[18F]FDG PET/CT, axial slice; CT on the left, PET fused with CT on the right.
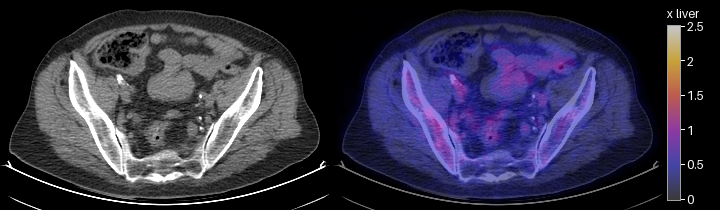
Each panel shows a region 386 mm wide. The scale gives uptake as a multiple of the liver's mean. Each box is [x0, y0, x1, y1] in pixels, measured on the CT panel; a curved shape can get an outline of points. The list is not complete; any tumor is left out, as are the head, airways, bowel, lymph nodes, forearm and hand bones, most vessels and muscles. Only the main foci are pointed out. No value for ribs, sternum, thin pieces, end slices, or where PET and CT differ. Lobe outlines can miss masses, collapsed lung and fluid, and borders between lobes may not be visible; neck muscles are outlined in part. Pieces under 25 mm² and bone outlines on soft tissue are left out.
Pelvic level.
The left iliac artery is at [200, 92, 205, 97]. Right iliac artery: [117, 75, 125, 86]. Left iliac vein: [204, 94, 213, 107]. Right iliac vein at [120, 86, 129, 102]. Left gluteus maximus outline 266,143 271,145 271,150 263,158 225,177 213,181 205,179 239,151: mean uptake 0.3 times the liver's. The right gluteus maximus is at outline 52,141 61,142 89,155 122,176 127,184 111,182 66,161 54,151, mean uptake 0.3 times the liver's. Left gluteus medius [241, 69, 296, 143]: mean uptake 0.3 times the liver's. Right gluteus medius outline 48,69 52,70 51,89 55,101 65,115 91,138 95,145 94,151 53,137 40,126 36,90 41,74: mean uptake 0.4 times the liver's. Left gluteus minimus outline 270,68 275,68 277,72 274,99 260,117 247,124 247,119 262,100 265,75: mean uptake 0.3 times the liver's. Right gluteus minimus outline 60,62 64,64 68,96 82,117 83,126 65,111 56,96 54,73: mean uptake 0.4 times the liver's. The left iliopsoas is at outline 255,57 259,61 245,86 229,106 221,106 211,93 213,84 237,75, mean uptake 0.3 times the liver's. The right iliopsoas is at [76, 57, 117, 111], mean uptake 0.5 times the liver's. The left ilium is at outline 258,67 262,71 259,103 227,149 208,167 205,150 213,126 243,93, mean uptake 0.6 times the liver's. Right ilium, outline 70,61 82,72 91,98 114,128 114,135 122,153 122,165 118,171 106,161 87,122 70,99, mean uptake 0.8 times the liver's. Sacrum, [116, 130, 206, 181], mean uptake 0.4 times the liver's.